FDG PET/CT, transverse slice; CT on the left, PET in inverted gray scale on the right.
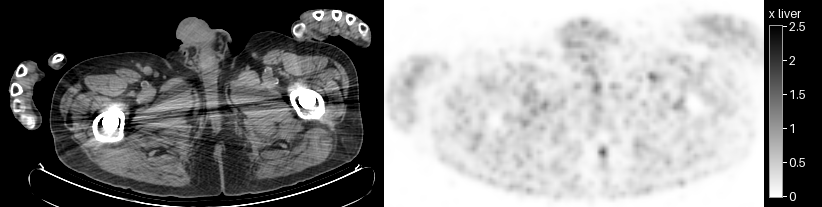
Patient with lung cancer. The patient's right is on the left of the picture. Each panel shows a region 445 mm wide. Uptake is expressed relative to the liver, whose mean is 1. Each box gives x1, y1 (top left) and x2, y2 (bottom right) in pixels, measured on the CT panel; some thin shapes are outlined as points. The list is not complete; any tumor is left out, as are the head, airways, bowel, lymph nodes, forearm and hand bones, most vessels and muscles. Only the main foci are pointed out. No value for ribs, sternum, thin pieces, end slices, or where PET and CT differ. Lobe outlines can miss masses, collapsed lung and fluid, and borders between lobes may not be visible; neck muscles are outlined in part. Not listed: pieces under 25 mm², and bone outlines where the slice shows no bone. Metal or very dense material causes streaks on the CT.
Level of the upper thighs, below the pelvic bones.
| Structure | Location | Uptake |
|---|---|---|
| left gluteus maximus | x1=258 y1=129 x2=331 y2=178 | mean uptake 0.3 times the liver's |
| right gluteus maximus | x1=94 y1=149 x2=187 y2=184 | mean uptake 0.4 times the liver's |
| left femur | x1=290 y1=87 x2=324 y2=119 | mean uptake 0.2 times the liver's |
| right femur | x1=92 y1=108 x2=124 y2=142 | mean uptake 0.2 times the liver's |